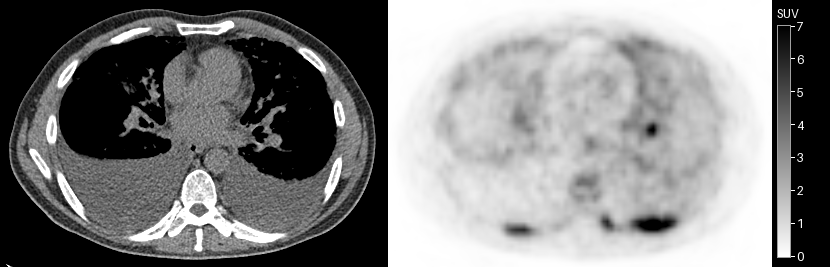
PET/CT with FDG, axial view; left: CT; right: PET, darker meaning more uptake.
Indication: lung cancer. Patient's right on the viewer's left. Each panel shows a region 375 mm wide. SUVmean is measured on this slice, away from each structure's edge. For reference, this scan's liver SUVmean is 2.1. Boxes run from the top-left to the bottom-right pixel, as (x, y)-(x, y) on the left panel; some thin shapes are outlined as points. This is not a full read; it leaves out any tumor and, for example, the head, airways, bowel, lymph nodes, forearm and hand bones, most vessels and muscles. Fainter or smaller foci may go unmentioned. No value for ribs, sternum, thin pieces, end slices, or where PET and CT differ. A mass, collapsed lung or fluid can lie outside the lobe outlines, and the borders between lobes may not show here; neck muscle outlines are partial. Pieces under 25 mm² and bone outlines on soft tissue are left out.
Thoracic level.
The myocardium is at (221, 81)-(241, 100). Left atrium, (173, 104)-(229, 142), SUVmean 1.7, below the liver. Right atrium (161, 60)-(186, 102): SUVmean 1.5, below the liver. Right ventricle (196, 47)-(241, 80): SUVmean 1.6, below the liver. The aorta is at (204, 147)-(229, 173) and (187, 81)-(214, 103), SUVmean 1.8, similar to the liver. The left deep back muscles are at (204, 227)-(241, 250), SUVmean 1.0. The right deep back muscles are at (161, 227)-(195, 248), SUVmean 0.8. Right scapula: (30, 149)-(50, 177). Sternum: (176, 23)-(221, 34). Vertebrae (parts of two levels) (168, 171)-(230, 236) and (196, 229)-(201, 250): SUVmean 2.8 outside the focus. The right ribs are at (110, 29)-(137, 42) and (58, 61)-(77, 86) and (47, 117)-(55, 143) and outline (59, 174) (64, 178) (83, 207) (83, 214) (87, 220) (68, 202) (59, 183) and outline (176, 201) (179, 202) (180, 208) (161, 236) (146, 240) (131, 237) (143, 234) (158, 224). Left ribs at (301, 49)-(324, 71) and (335, 101)-(343, 126) and (324, 158)-(340, 202) and (218, 205)-(226, 214) and (228, 220)-(281, 240).
Focal uptake in the chest, left of the midline, next to a left rib, at (243, 215)-(288, 232): peak above SUV 7, the top of the scale. There is a focus of increased uptake in the chest, left of the midline (peak above SUV 7, the top of the scale), at (256, 122)-(270, 136). A focus of increased uptake lies in the spine, at (213, 217)-(224, 228); peak SUV 5.9 in this picture. There is a focus of increased uptake in the chest, right of the midline, next to a right rib (peak SUV 5.8 in this picture), at (119, 226)-(141, 233).